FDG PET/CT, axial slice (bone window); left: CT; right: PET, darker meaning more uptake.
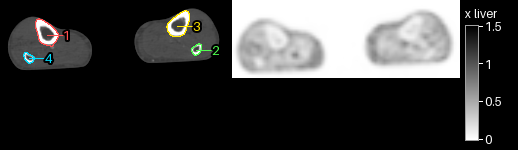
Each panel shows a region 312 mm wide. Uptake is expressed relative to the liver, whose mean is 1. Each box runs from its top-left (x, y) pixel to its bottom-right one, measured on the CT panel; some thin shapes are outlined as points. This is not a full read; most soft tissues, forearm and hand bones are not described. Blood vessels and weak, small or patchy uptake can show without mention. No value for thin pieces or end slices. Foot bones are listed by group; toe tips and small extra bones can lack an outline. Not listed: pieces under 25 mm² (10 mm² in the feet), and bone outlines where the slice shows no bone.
The slice passes through the lower legs.
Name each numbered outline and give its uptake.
1: right tibia, mean uptake 0.2 times the liver's
2: left fibula
3: left tibia, mean uptake 0.2 times the liver's
4: right fibula